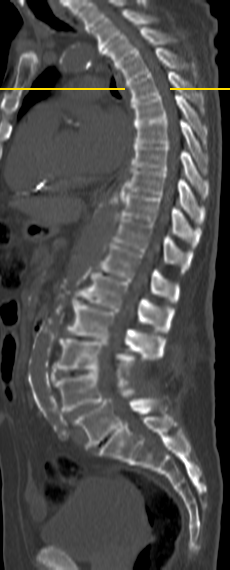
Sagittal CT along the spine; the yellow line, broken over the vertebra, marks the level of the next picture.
The line crosses the T5 vertebral body.
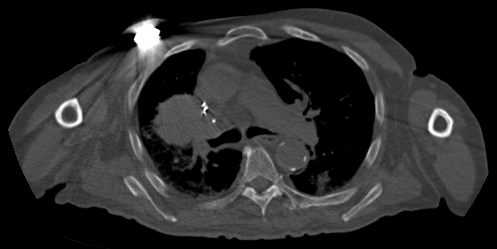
Transverse CT slice, bone window.
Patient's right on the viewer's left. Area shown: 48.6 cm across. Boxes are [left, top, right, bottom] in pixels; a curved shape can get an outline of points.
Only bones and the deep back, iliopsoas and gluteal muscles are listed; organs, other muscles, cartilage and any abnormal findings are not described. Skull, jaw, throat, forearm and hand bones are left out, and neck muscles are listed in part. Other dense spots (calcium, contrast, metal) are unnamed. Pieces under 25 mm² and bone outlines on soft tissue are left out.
T5 vertebra at [244, 147, 277, 180] and outline 244,190 248,190 255,195 265,195 279,190 280,194 268,201 263,209 263,214 261,207 254,200 244,196. Part of T6: [263, 184, 277, 192] and [246, 187, 256, 192] and [286, 203, 294, 208]. Sternum at [215, 25, 266, 46]. Left humerus: [428, 107, 453, 138]. The right humerus is at [54, 98, 82, 127]. The left scapula is at outline 376,183 379,183 381,187 379,195 345,220 342,216 355,206. Right scapula: outline 129,175 139,181 162,212 176,219 174,221 166,219 145,197 134,195 125,183 125,177. Left deep back muscles: [268, 200, 294, 219]. Right deep back muscles at [228, 200, 257, 219]. Right ribs: [163, 41, 194, 59] and [129, 76, 143, 109] and [129, 132, 142, 160] and [146, 170, 168, 197] and [200, 179, 244, 208]. Left ribs: [284, 26, 320, 40] and [343, 47, 368, 69] and [375, 93, 384, 123] and [365, 138, 379, 166] and outline 279,176 296,192 309,197 322,198 322,205 299,206 282,191 278,182 and [332, 189, 354, 194] and [321, 195, 351, 205].